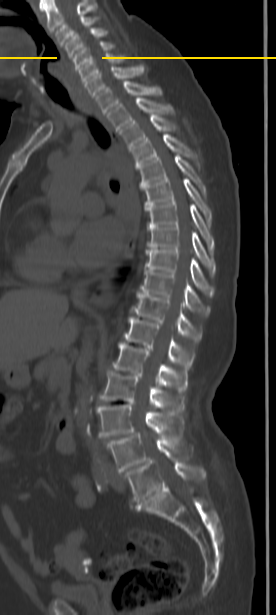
Sagittal CT along the spine; the yellow line, broken over the vertebra, marks the level of the next picture.
The slice is at C5.
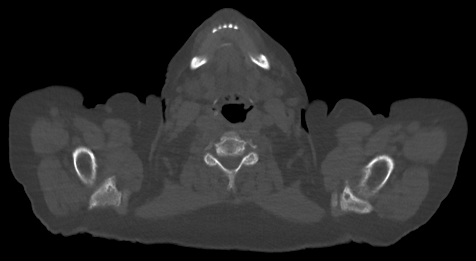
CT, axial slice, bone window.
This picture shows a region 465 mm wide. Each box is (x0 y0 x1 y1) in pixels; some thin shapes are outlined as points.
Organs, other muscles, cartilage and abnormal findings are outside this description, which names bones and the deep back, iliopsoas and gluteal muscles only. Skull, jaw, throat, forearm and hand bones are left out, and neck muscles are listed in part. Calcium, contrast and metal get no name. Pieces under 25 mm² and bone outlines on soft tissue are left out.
The C5 vertebra is at (206 135 255 154). Part of C6: outline 251,152 256,155 256,161 243,163 239,167 229,189 230,180 227,174 218,165 210,165 204,159 208,153 223,167 232,170 236,169 243,158. Left clavicle at (332 197 336 205). The left humerus is at (352 154 394 200). The right humerus is at (72 145 100 188). Left scapula at (340 183 370 212). Right scapula: (90 178 120 207). Left deep back muscles (part) at (240 171 261 195). Right deep back muscles (part) at (199 177 219 194).